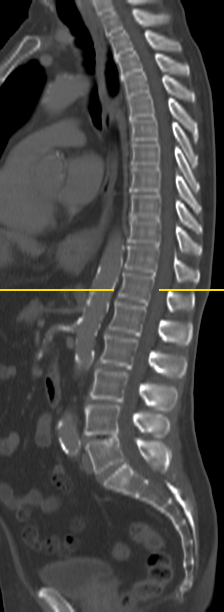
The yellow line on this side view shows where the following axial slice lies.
The line runs through the body of T12.
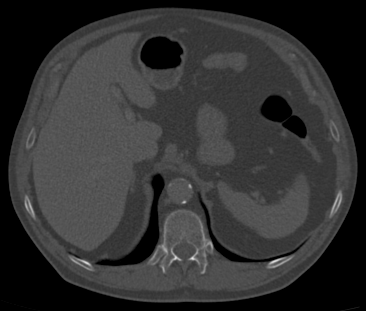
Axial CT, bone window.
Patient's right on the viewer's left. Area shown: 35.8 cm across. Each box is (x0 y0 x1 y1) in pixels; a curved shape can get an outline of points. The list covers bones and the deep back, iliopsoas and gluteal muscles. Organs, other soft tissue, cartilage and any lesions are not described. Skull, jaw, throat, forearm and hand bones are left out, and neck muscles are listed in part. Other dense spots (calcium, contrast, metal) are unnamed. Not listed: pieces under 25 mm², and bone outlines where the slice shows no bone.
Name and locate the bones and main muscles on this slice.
Anatomy:
- T12 vertebra: (160 209 208 272)
- Left 9th rib: (329 119 339 140)
- Left 10th rib: (330 190 342 215)
- Left 11th rib: (267 255 294 268)
- Left 12th rib: (206 240 212 253)
- Right 9th rib: (26 127 35 148)
- Right 10th rib: (24 195 34 217)
- Right 11th rib: (69 255 92 269)
- Right 12th rib: (147 246 162 264)
- Left deep back muscles: (190 264 260 289)
- Right deep back muscles: (110 269 179 288)